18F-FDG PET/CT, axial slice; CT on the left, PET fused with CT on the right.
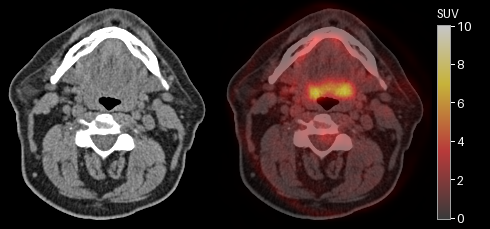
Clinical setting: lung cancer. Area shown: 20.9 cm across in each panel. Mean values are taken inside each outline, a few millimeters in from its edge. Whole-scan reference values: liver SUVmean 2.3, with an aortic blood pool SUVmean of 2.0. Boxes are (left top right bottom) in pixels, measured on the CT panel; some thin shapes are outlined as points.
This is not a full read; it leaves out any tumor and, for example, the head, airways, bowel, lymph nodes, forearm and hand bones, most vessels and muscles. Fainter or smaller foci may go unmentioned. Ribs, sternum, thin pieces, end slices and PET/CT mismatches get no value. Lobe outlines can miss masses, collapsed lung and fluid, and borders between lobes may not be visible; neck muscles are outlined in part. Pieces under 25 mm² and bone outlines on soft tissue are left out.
Level of the upper cervical spine.
| Structure | Location |
|---|---|
| cervical vertebrae (parts of two levels) | (97 114 113 123) and outline 80,120 88,124 93,122 98,130 110,130 114,122 119,125 119,132 88,134 98,150 110,150 122,134 131,137 133,147 114,149 102,156 91,146 78,146 75,136 78,131 89,127 |
A focus of increased uptake lies at the level of the upper neck, near the midline, in front of the spine, at (88 79 137 100); peak SUV 7.9 in this picture. Focal uptake at the level of the upper neck, over 4 cm in front of the spine, near the midline, at (93 38 101 45): peak SUV 3.8 in this picture.